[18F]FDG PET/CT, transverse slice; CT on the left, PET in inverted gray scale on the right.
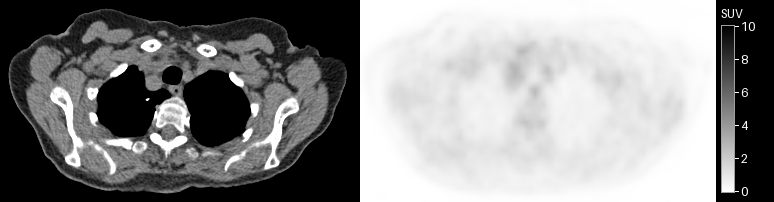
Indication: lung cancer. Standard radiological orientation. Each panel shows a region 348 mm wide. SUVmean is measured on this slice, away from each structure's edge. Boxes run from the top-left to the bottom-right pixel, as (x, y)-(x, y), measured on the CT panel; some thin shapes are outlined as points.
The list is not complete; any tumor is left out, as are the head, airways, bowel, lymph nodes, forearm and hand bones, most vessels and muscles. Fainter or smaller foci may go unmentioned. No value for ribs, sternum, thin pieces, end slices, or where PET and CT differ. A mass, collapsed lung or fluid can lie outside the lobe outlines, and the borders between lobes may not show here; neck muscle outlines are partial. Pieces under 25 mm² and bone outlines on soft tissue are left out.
The slice passes through the thoracic inlet.
[{"structure": "upper lobe of the left lung", "location": "(184, 71)-(249, 144)", "uptake": "mean SUV 0.5"}, {"structure": "upper lobe of the right lung", "location": "(97, 67)-(167, 135)", "uptake": "mean SUV 0.6"}, {"structure": "left paraspinal muscles", "location": "(170, 147)-(196, 167)", "uptake": "mean SUV 1.1"}, {"structure": "right paraspinal muscles", "location": "(134, 145)-(161, 167)", "uptake": "mean SUV 1.1"}, {"structure": "left clavicle", "location": "(197, 44)-(215, 56)"}, {"structure": "right clavicle", "location": "(141, 39)-(160, 51)"}, {"structure": "left scapula", "location": "outline (288, 98) (294, 98) (298, 108) (282, 122) (281, 137) (275, 149) (277, 164) (265, 168) (270, 147) (263, 144) (252, 147) (243, 158) (227, 166) (232, 156) (245, 151) (251, 143) (262, 141) (270, 133) (279, 106)", "uptake": "mean SUV 1.1"}, {"structure": "right scapula", "location": "outline (58, 86) (64, 88) (70, 97) (75, 134) (84, 142) (92, 140) (106, 151) (114, 164) (112, 171) (103, 154) (90, 145) (79, 150) (79, 165) (66, 160) (73, 143) (65, 113) (51, 99) (53, 89)", "uptake": "mean SUV 1.2"}, {"structure": "vertebrae (parts of three levels)", "location": "(160, 97)-(187, 113) and (156, 111)-(184, 132) and (151, 134)-(186, 156) and (133, 142)-(146, 152)"}, {"structure": "right ribs", "location": "(110, 65)-(126, 76) and (88, 88)-(96, 99) and (90, 113)-(96, 124) and (108, 139)-(133, 147)"}, {"structure": "left ribs", "location": "(230, 73)-(243, 86) and (251, 104)-(256, 115) and (242, 130)-(252, 141)"}]